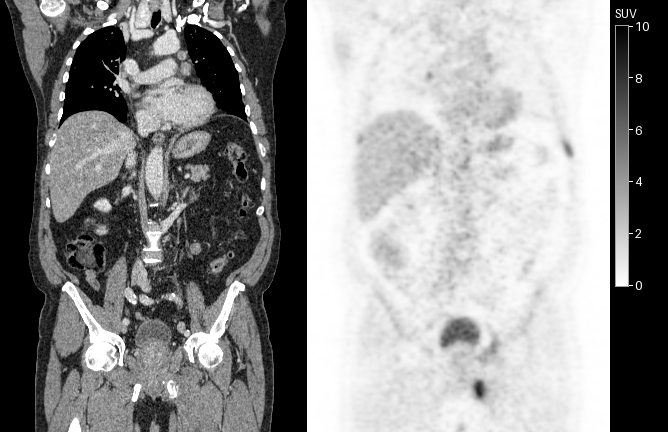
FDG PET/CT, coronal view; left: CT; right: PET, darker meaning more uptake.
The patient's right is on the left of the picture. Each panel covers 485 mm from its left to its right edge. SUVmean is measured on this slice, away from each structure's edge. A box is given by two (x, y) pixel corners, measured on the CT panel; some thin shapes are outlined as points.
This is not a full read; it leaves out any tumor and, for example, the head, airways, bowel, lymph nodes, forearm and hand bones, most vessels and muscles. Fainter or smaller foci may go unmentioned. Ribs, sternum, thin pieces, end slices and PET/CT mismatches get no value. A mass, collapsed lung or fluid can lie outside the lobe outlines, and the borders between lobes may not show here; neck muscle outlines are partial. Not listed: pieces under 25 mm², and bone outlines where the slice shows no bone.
The plane lies in the middle of the trunk.
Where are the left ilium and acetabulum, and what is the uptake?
Outline (236, 279) (243, 283) (243, 290) (236, 293) (231, 301) (223, 332) (215, 340) (209, 340) (200, 349) (194, 350) (192, 352) (193, 360) (190, 361) (184, 347) (185, 341) (196, 332) (208, 333) (210, 331) (223, 308) (230, 284); SUVmean 1.6 away from the focus.
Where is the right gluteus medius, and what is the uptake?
At (52, 301)-(69, 342); SUVmean 1.1.
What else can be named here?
Right ilium and acetabulum: outline (66, 281) (72, 283) (81, 302) (95, 322) (104, 330) (114, 333) (121, 339) (124, 344) (122, 365) (118, 363) (119, 352) (117, 350) (113, 351) (112, 348) (104, 344) (92, 344) (90, 342) (87, 324) (73, 298) (62, 289); SUVmean 1.5
Right humerus: (40, 0)-(64, 15); SUVmean 0.8
Right iliac vein: (121, 324)-(126, 332)
Left iliac artery: (140, 294)-(151, 303) and (166, 294)-(179, 302)
Left iliac vein: (177, 322)-(184, 333)
Left adrenal gland: (181, 186)-(188, 196)
Right iliac artery: (124, 287)-(135, 303) and (122, 317)-(128, 323); SUVmean 1.5
Left clavicle: (193, 0)-(203, 5)
Right kidney: (93, 198)-(110, 211) and (97, 228)-(105, 233)
Right upper lobe: (69, 26)-(125, 78); SUVmean 0.5
Left inferior pubic (ischiopubic) ramus: (167, 380)-(176, 398); overlapped by the focus
Vertebrae (parts of two levels): (144, 232)-(161, 250) and (144, 259)-(158, 262)
Right atrium: (136, 108)-(156, 127); SUVmean 2.3
Right common iliac vein: (130, 274)-(141, 284)
Left ventricle: (174, 92)-(204, 123); SUVmean 2.1
Right femur: (85, 342)-(115, 370) and (68, 417)-(79, 431); SUVmean 0.7
Left ribs: (188, 19)-(200, 25) and (213, 31)-(221, 37) and (226, 46)-(233, 55) and (235, 63)-(240, 70) and (240, 84)-(243, 94) and (245, 105)-(249, 115) and (250, 121)-(255, 132) and (259, 144)-(264, 155) and (261, 178)-(264, 188) and (256, 206)-(263, 214)
Left upper lobe: (184, 24)-(245, 117); SUVmean 0.7
Myocardium: outline (191, 83) (201, 84) (211, 92) (214, 99) (214, 109) (203, 123) (190, 128) (179, 128) (176, 123) (181, 124) (196, 118) (205, 107) (204, 99) (200, 94) (193, 91) (180, 90) (183, 84); SUVmean 2.2
Left atrium: (143, 84)-(179, 120); SUVmean 2.3
Right iliopsoas: (80, 260)-(125, 332) and (84, 376)-(94, 391); SUVmean 0.8
Left iliopsoas: (187, 284)-(226, 330) and (217, 356)-(231, 391); SUVmean 0.8
Left gluteus minimus: (228, 301)-(241, 342); SUVmean 0.8
Right thyroid lobe: (135, 2)-(150, 27); SUVmean 1.2
Pancreas: (186, 164)-(208, 181); SUVmean 1.8
Left external iliac artery: (184, 329)-(189, 335)
Pulmonary artery: (135, 58)-(175, 83); SUVmean 1.9
Right ribs: (102, 19)-(115, 25) and (84, 28)-(93, 33) and (73, 41)-(78, 47) and (67, 58)-(70, 64) and (63, 71)-(67, 81) and (59, 91)-(64, 100) and (57, 108)-(62, 119) and (50, 134)-(54, 145) and (46, 164)-(49, 173) and (46, 198)-(49, 205)
Right clavicle: (97, 0)-(107, 9)
Urinary bladder: (135, 321)-(170, 347); peak SUV 7.3 in this picture
Left common iliac vein: (139, 279)-(150, 291)
Stomach: (171, 131)-(209, 158); SUVmean 2.5; within 1 cm of its outline or inside it: peak SUV 4.3 in this picture
Right adrenal gland: (130, 170)-(134, 177)
Right inferior pubic (ischiopubic) ramus: (131, 384)-(140, 400)
Liver: (49, 111)-(133, 222); SUVmean 2.4
Left thyroid lobe: (161, 0)-(170, 21); SUVmean 1.1
Left femur: (198, 343)-(222, 367); SUVmean 0.7
Right lower lobe: (60, 98)-(125, 123); SUVmean 0.5
Inferior vena cava: (132, 260)-(145, 276) and outline (136, 118) (138, 123) (144, 128) (152, 128) (156, 125) (157, 122) (157, 127) (155, 130) (151, 130) (147, 133) (147, 135) (143, 136) (137, 130) and (125, 149)-(135, 167); SUVmean 2.0
Left gluteus medius: (240, 298)-(251, 333); SUVmean 0.9
Aorta: (144, 146)-(162, 197) and (153, 34)-(178, 55); SUVmean 2.2
Portal and splenic vein: (184, 173)-(189, 177) and (96, 165)-(100, 168)
Right gluteus minimus: (67, 296)-(83, 340); SUVmean 1.0
Right middle lobe: (64, 76)-(126, 110); SUVmean 0.7
There is a focus of increased uptake at the edge of the left inferior pubic (ischiopubic) ramus (peak SUV 8.6 in this picture), at (165, 379)-(179, 398). A focus of increased uptake lies at the edge of a left rib, at (258, 144)-(264, 153); peak SUV 5.1 in this picture. A focus of increased uptake lies over the left hip bone around the acetabulum, at (184, 343)-(187, 352); peak SUV 4.5 in this picture.